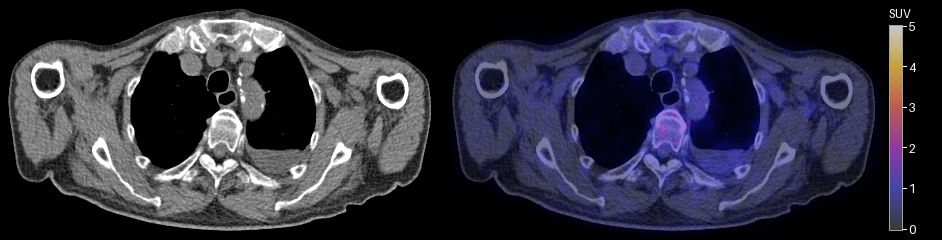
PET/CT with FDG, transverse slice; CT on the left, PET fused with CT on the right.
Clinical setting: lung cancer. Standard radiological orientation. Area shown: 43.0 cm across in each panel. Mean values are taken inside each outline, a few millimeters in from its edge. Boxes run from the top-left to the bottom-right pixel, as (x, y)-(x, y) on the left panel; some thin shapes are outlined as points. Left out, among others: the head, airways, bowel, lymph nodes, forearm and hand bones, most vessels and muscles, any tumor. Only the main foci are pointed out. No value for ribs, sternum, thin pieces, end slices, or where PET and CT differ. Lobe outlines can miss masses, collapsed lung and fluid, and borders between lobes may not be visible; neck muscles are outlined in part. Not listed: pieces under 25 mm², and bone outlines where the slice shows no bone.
Chest.
| Structure | Location | Uptake |
|---|---|---|
| left lower lobe | (253, 152)-(292, 170) | - |
| left upper lobe | (247, 49)-(313, 162) | SUVmean about 0.3 |
| right upper lobe | (131, 52)-(218, 166) | SUVmean about 0.2 |
| aorta | (244, 81)-(263, 114) | - |
| left deep back muscles | (222, 172)-(250, 194) | SUVmean about 0.5 |
| right deep back muscles | (185, 171)-(212, 194) | SUVmean about 0.4 |
| left clavicle | (239, 37)-(253, 51) | - |
| right clavicle | (186, 25)-(208, 51) | SUVmean about 1.1 |
| left humerus | (376, 73)-(408, 108) | SUVmean about 0.3 |
| right humerus | (31, 60)-(64, 97) | SUVmean about 0.3 |
| left scapula | outline (339, 141) (350, 148) (348, 158) (330, 167) (321, 182) (308, 191) (303, 199) (276, 208) (278, 201) (296, 198) (319, 180) | SUVmean about 0.5 |
| right scapula | outline (99, 136) (103, 138) (121, 178) (127, 176) (135, 191) (139, 189) (144, 195) (159, 197) (158, 204) (141, 203) (134, 196) (128, 196) (128, 189) (118, 175) (99, 162) (93, 153) (93, 143) | SUVmean about 0.5 |
| sternum | (198, 20)-(249, 41) | - |
| vertebrae (parts of three levels) | (213, 109)-(241, 128) and (208, 123)-(239, 151) and (202, 155)-(212, 159) and outline (200, 157) (212, 160) (216, 166) (223, 166) (224, 163) (230, 161) (236, 161) (236, 166) (220, 177) (216, 185) (213, 175) (200, 163) and (184, 169)-(196, 179) and (239, 172)-(247, 180) | SUVmean about 1.2 |
| right ribs | (128, 77)-(138, 95) and (128, 126)-(134, 139) and outline (198, 151) (194, 160) (181, 175) (168, 179) (157, 178) and (136, 157)-(149, 165) | - |
| left ribs | (270, 37)-(284, 49) and (309, 81)-(320, 103) and (310, 132)-(316, 148) and (238, 137)-(243, 152) and (240, 159)-(275, 185) and (291, 165)-(305, 177) | - |